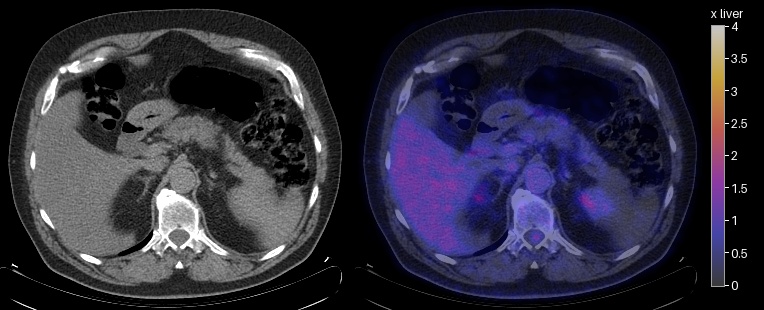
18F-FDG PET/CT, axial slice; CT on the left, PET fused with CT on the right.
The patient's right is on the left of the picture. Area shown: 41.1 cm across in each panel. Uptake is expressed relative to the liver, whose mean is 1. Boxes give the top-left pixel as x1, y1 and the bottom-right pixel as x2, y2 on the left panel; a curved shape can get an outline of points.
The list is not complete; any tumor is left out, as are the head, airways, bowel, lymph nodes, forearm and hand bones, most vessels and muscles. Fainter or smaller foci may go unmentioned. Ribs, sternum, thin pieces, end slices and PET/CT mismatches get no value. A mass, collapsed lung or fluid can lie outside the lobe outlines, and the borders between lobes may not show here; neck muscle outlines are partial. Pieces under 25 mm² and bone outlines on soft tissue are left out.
Abdominal level.
Outlined structures:
Left adrenal gland: x1=205 y1=177 x2=215 y2=189
Right adrenal gland: x1=137 y1=176 x2=154 y2=194
Liver: x1=36 y1=91 x2=151 y2=255 and x1=136 y1=57 x2=147 y2=63 and x1=128 y1=101 x2=145 y2=113 and x1=154 y1=156 x2=167 y2=162; here 1.0 times the whole liver's mean
Right lower lobe: x1=123 y1=236 x2=149 y2=253
Pancreas: x1=162 y1=115 x2=218 y2=146 and outline 226,136 234,145 235,151 244,155 254,167 264,170 272,179 271,186 258,189 236,175 236,164 226,155; mean uptake 0.5 times the liver's
Spleen: x1=230 y1=183 x2=303 y2=246
Stomach: x1=127 y1=99 x2=177 y2=129; mean uptake 0.4 times the liver's
Aorta: x1=169 y1=167 x2=195 y2=193; mean uptake 0.9 times the liver's
Inferior vena cava: x1=144 y1=158 x2=165 y2=171
Portal and splenic vein: x1=141 y1=142 x2=165 y2=157 and x1=228 y1=164 x2=236 y2=175
Left deep back muscles: x1=185 y1=252 x2=244 y2=279; mean uptake 0.3 times the liver's
Right deep back muscles: x1=110 y1=254 x2=173 y2=281; mean uptake 0.4 times the liver's
Vertebrae (parts of two levels): x1=154 y1=198 x2=203 y2=255 and x1=176 y1=263 x2=181 y2=267; mean uptake 0.8 times the liver's
Right ribs: x1=42 y1=99 x2=52 y2=114 and x1=31 y1=152 x2=34 y2=168 and x1=40 y1=210 x2=52 y2=227 and x1=141 y1=232 x2=159 y2=251 and x1=80 y1=254 x2=100 y2=264
Left ribs: x1=315 y1=138 x2=320 y2=151 and x1=310 y1=186 x2=317 y2=205 and outline 201,229 209,240 225,252 224,254 214,251 200,241 198,234 and x1=261 y1=246 x2=282 y2=259